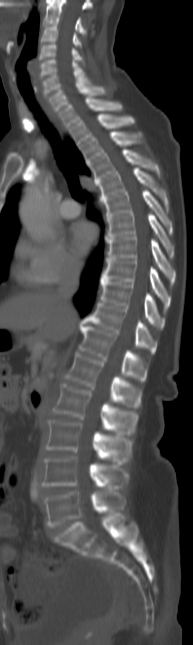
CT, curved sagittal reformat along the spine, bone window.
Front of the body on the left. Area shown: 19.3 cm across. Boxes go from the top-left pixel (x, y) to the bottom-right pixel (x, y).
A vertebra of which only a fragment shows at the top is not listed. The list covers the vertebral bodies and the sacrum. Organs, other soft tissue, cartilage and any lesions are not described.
Vertebral bodies, top to bottom:
C2: (44, 0) to (65, 26) (only partly shown)
C3: (44, 27) to (57, 41)
C4: (43, 45) to (55, 56)
C5: (43, 60) to (57, 74)
C6: (44, 78) to (59, 91)
C7: (50, 93) to (65, 107)
T1: (60, 108) to (76, 124)
T2: (70, 124) to (88, 140)
T3: (82, 141) to (101, 158)
T4: (91, 157) to (112, 177)
T5: (99, 175) to (123, 195)
T6: (105, 195) to (130, 215)
T7: (108, 216) to (134, 236)
T8: (110, 237) to (136, 257)
T9: (104, 261) to (136, 281)
T10: (102, 282) to (132, 305)
T11: (92, 306) to (124, 331)
T12: (82, 327) to (113, 356)
L1: (68, 357) to (100, 386)
L2: (56, 387) to (90, 416)
L3: (47, 421) to (79, 449)
L4: (44, 457) to (76, 485)
L5: (47, 492) to (79, 524)
Sacrum and coccyx: (55, 516) to (154, 632)